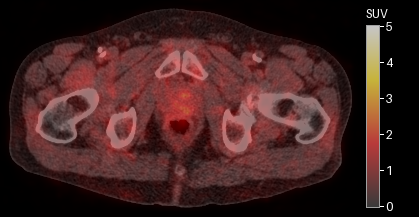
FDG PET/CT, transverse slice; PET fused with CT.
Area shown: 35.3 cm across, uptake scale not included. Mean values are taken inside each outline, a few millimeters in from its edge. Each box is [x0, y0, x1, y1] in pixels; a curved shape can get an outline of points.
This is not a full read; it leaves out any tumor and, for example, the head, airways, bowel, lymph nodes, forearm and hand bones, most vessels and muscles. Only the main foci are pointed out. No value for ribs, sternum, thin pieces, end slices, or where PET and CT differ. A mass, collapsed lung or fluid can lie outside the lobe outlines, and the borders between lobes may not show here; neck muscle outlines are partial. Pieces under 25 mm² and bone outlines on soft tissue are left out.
Pelvis.
Left femoral artery: [254, 52, 262, 61]. Left femoral vein: [243, 53, 251, 63]. Left gluteus maximus, [194, 147, 327, 186], SUVmean 0.6. Right gluteus maximus, [34, 143, 163, 180], SUVmean 0.6. Left iliopsoas, [266, 58, 300, 89], SUVmean 0.8. The right iliopsoas is at [63, 59, 96, 83], SUVmean 1.1. The left ischium is at [222, 107, 254, 151], SUVmean 0.9. Left pubic bone [181, 49, 208, 80]: SUVmean 1.2. The right ischium is at [106, 107, 135, 148], SUVmean 0.9. Right pubic body, [155, 51, 178, 77], SUVmean 1.0. Left femur [246, 91, 329, 143]: SUVmean 0.5. Right femur [36, 88, 99, 142]: SUVmean 0.5.